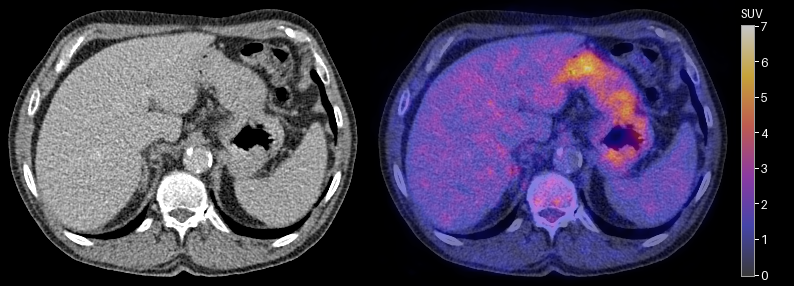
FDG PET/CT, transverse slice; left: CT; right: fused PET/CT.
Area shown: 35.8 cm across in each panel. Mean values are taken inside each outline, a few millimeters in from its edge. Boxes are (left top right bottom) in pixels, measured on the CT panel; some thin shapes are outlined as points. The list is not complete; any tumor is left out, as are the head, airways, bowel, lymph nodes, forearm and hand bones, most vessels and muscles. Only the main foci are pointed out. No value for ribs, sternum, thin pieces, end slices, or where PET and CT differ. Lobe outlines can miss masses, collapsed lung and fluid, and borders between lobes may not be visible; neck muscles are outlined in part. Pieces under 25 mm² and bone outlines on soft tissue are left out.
Lower chest and upper abdomen.
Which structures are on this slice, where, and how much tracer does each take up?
Structures:
- Right adrenal gland: (140 158 148 189)
- Liver: (35 33 214 231); SUVmean about 2.0
- Left lower lobe: outline 225,218 243,229 266,232 287,229 302,221 287,234 278,237 254,237 235,232 and (312 72 336 131)
- Right lower lobe: (103 210 145 238)
- Spleen: (234 122 327 226); SUVmean about 1.7
- Stomach: (195 47 284 178); SUVmean about 3.3; in or next to it: peak SUV 6.4 in this picture
- Aorta: (183 145 211 172); SUVmean about 1.4
- Inferior vena cava: (140 136 156 147)
- Left deep back muscles: (188 230 262 264); SUVmean about 1.0
- Right deep back muscles: (103 232 174 261); SUVmean about 0.9
- Vertebra: (157 175 205 240); SUVmean about 2.6
- Right ribs: (29 88 39 114) and (23 162 34 194) and (137 219 151 231) and (65 232 90 244)
- Left ribs: (317 59 328 83) and (334 107 341 124) and (326 172 339 200) and (206 207 228 231) and (274 233 298 246)